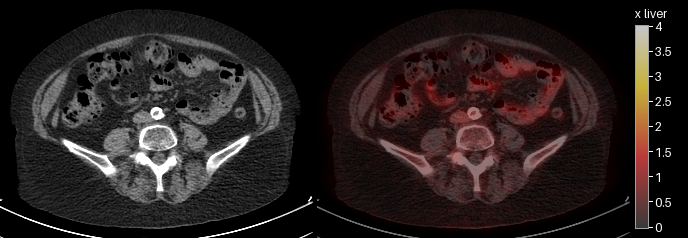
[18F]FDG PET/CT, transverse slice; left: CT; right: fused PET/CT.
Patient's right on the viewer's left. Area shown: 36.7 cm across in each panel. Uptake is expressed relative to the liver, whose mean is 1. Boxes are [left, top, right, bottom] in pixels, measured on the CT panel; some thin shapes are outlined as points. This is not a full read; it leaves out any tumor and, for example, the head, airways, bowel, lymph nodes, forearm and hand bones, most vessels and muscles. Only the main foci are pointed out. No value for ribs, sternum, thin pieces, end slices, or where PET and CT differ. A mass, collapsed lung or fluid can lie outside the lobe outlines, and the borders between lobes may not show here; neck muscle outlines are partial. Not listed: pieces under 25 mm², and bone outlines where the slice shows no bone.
Lower abdomen, at the iliac crests.
The inferior vena cava is at [133, 111, 149, 122]. Left deep back muscles, [166, 166, 206, 201], mean uptake 0.3 times the liver's. The right deep back muscles are at [115, 166, 154, 200], mean uptake 0.3 times the liver's. Right gluteus medius: [81, 158, 94, 167]. The left psoas is at [183, 125, 205, 148], mean uptake 0.3 times the liver's. Right psoas [105, 129, 129, 153]: mean uptake 0.3 times the liver's. Left ilium: outline 245,136 249,137 241,148 213,171 206,169 212,155. The right ilium is at outline 64,140 105,156 115,171 106,175 87,158 71,151 64,144. Vertebrae (parts of two levels) [139, 125, 176, 150] and [134, 153, 143, 162] and outline 143,157 149,159 156,166 164,164 169,158 174,158 175,163 160,177 161,190 157,190 157,179 152,168 141,162: mean uptake 0.5 times the liver's.